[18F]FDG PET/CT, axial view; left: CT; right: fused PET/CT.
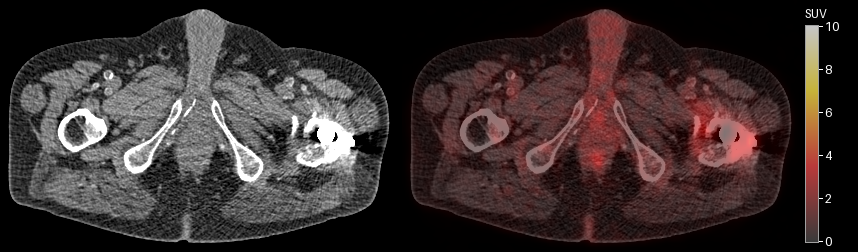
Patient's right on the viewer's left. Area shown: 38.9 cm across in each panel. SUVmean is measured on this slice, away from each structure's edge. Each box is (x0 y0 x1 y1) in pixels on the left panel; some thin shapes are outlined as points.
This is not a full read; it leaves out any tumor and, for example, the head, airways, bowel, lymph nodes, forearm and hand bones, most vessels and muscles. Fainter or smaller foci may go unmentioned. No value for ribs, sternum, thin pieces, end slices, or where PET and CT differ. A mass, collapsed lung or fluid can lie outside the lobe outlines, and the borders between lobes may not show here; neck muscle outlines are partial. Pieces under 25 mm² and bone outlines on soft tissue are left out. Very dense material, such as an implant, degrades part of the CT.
Pelvis.
Left gluteus maximus, (224 179 346 222), SUVmean about 0.7. Right gluteus maximus (40 168 153 218): SUVmean about 0.6. Left inferior pubic (ischiopubic) ramus and ischium, outline 212,100 219,105 229,133 262,162 262,170 253,181 244,181 238,174 234,151 224,139 210,108, SUVmean about 1.3. Right inferior pubic (ischiopubic) ramus and ischium outline 177,100 180,100 180,113 154,149 151,161 142,171 130,171 124,164 124,154 149,140 166,124: SUVmean about 1.1. Left femur, (297 114 353 167) and (292 116 297 132), SUVmean about 2.0. The right femur is at (58 108 106 151), SUVmean about 0.8.